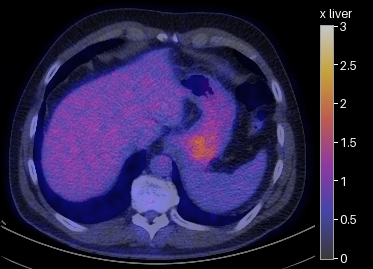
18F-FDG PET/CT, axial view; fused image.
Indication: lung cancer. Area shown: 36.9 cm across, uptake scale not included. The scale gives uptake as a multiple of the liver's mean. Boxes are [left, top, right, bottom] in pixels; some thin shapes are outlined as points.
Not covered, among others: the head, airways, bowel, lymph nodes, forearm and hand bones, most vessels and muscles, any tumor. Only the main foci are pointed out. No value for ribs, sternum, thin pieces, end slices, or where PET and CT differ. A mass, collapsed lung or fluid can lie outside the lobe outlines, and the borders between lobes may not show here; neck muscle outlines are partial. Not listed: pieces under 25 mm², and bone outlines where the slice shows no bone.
Lower chest and upper abdomen.
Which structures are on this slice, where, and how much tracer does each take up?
Structures:
Liver: [40, 49, 184, 199]; here 0.9 times the whole liver's mean
Lower lobe of the left lung: outline 174,164 181,189 195,207 216,216 242,216 221,225 200,224 182,217 179,213 179,191 172,179
Lower lobe of the right lung: outline 43,104 38,145 39,174 44,185 67,203 87,203 110,194 120,181 127,161 144,152 144,166 130,181 129,200 123,211 105,220 80,222 62,215 44,197 34,162 36,125; about 0.5 x liver
Middle lobe of the right lung: outline 108,40 115,42 76,63 47,92 49,82 63,64 84,49
Upper lobe of the left lung: [238, 53, 261, 72]
Spleen: [182, 150, 266, 211]; about 0.7 x liver
Stomach with its contents: [165, 72, 235, 170]; about 0.7 x liver
Aorta: [149, 155, 171, 175]; about 0.7 x liver
IVC: [130, 134, 138, 143]
Left paraspinal muscles: [156, 227, 207, 246]; about 0.3 x liver
Right paraspinal muscles: [97, 224, 147, 243]; about 0.3 x liver
Vertebrae (parts of two levels): [132, 177, 169, 211] and [133, 215, 144, 220] and [154, 215, 166, 222] and [133, 219, 167, 237]
Right ribs: [45, 64, 58, 82] and [30, 115, 37, 136] and [28, 159, 36, 183] and [55, 214, 85, 230]
Left ribs: [272, 81, 280, 101] and [277, 125, 283, 143] and [274, 160, 282, 181] and [235, 205, 260, 230] and outline 172,208 185,221 205,226 209,229 198,230 178,223 170,215